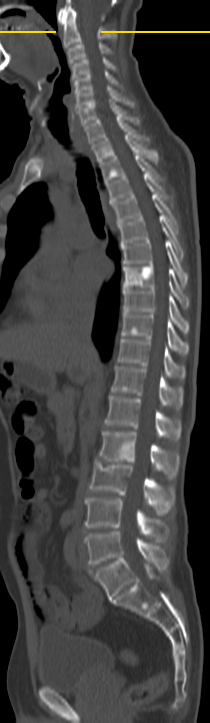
The yellow line on this side view shows where the following axial slice lies.
The slice is at C2.
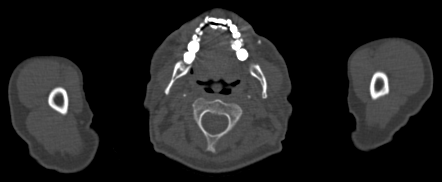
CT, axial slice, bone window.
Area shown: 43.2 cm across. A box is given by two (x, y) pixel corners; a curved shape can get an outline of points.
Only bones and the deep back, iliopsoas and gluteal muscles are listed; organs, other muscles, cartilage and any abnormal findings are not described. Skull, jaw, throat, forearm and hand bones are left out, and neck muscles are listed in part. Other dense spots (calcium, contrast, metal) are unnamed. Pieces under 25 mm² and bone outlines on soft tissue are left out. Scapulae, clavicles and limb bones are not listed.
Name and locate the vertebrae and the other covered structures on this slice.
C2 vertebra: outline (198, 98) (206, 102) (220, 100) (241, 109) (231, 130) (215, 141) (214, 151) (207, 150) (206, 137) (193, 117) (192, 105)